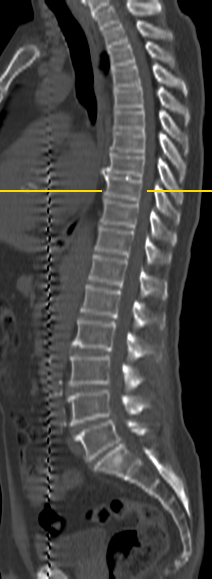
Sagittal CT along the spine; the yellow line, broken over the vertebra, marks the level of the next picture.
Level: T9.
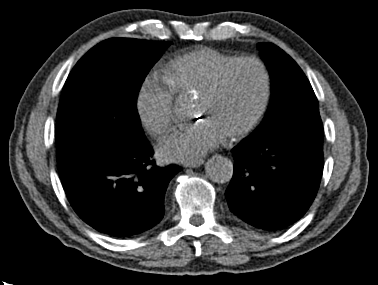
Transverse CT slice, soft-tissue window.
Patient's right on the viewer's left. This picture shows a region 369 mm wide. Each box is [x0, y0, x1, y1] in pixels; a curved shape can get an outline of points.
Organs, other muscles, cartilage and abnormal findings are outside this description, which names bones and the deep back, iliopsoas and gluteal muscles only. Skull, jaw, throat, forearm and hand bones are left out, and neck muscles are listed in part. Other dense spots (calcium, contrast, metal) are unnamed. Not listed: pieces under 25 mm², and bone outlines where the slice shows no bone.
| Structure | Location |
|---|---|
| part of T8 | [194, 241, 199, 254] |
| T9 vertebra | [164, 178, 231, 245] |
| sternum | [178, 24, 204, 39] |
| left deep back muscles | [203, 237, 251, 257] |
| right deep back muscles | [146, 240, 191, 260] |
| right ribs | [52, 60, 71, 94] and [44, 118, 53, 148] and [52, 172, 66, 208] and [157, 231, 165, 239] and [90, 234, 148, 250] |
| left ribs | [308, 71, 323, 100] and [324, 120, 334, 142] and [323, 158, 331, 185] and outline 309,215 311,215 310,220 299,233 282,242 272,240 272,238 285,234 295,224 |